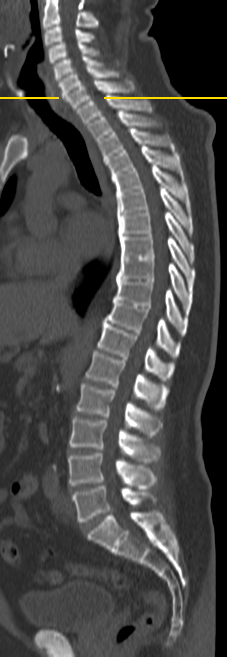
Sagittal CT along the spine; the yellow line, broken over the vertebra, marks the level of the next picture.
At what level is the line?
The line crosses the C7 vertebral body.
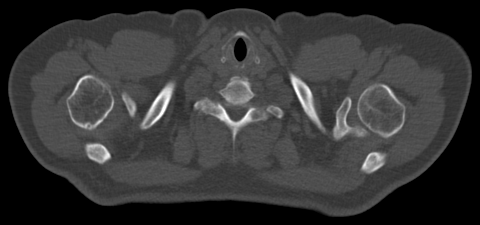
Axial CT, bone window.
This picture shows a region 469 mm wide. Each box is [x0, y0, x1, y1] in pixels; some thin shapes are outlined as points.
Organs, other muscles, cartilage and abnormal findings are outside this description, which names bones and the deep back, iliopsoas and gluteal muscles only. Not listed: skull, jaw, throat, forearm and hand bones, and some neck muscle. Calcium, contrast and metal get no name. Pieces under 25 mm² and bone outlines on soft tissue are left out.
C7 vertebra at [218, 77, 254, 104]. Part of T1: outline 210,102 220,103 233,122 256,106 263,108 269,116 242,125 233,139 232,129 226,122 209,113 199,112. The left 1st rib is at [264, 105, 282, 118]. The right 1st rib is at [194, 99, 207, 109]. The left clavicle is at outline 291,72 309,89 324,131 306,113 291,82. Right clavicle: outline 170,81 174,82 174,87 162,114 150,126 135,128 137,120 145,115. Left humerus at [357, 83, 405, 137]. Right humerus: [66, 74, 114, 130]. Left scapula: [332, 98, 370, 139] and [362, 151, 387, 173]. Right scapula at [109, 92, 137, 127] and [84, 142, 109, 163]. The left deep back muscles are at [239, 125, 269, 162]. The right deep back muscles are at [198, 120, 228, 158].